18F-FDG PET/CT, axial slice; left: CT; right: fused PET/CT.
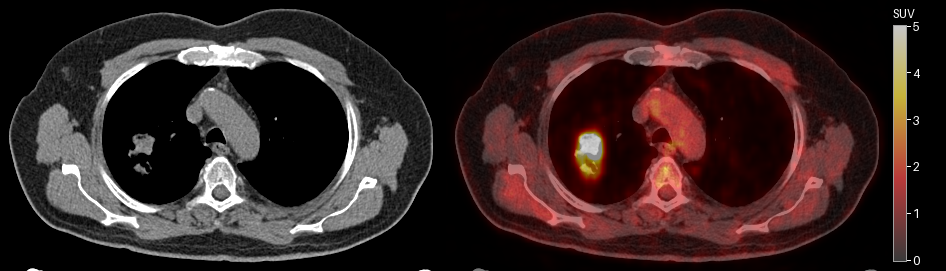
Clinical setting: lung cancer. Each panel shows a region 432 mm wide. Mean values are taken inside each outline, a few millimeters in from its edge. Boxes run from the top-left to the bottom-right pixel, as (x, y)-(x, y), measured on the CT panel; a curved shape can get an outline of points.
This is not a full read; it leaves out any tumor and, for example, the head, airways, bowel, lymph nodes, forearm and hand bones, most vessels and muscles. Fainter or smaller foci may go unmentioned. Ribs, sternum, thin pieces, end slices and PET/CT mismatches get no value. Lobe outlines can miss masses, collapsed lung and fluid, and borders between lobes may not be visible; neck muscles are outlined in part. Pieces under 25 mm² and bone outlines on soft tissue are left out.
Chest.
The left lower lobe is at (264, 191)-(312, 204). Left upper lobe, (228, 63)-(347, 196), SUVmean 0.4. Right upper lobe (103, 62)-(216, 202): SUVmean 0.5. The aorta is at (202, 89)-(258, 158), SUVmean 1.7. Left deep back muscles (225, 206)-(259, 228): SUVmean 0.8. Right deep back muscles, (177, 206)-(213, 228), SUVmean 1.0. The left scapula is at outline (365, 177) (373, 178) (376, 181) (375, 184) (372, 187) (360, 190) (353, 202) (345, 210) (326, 217) (321, 224) (322, 229) (320, 231) (311, 229) (291, 231) (296, 225) (315, 224) (328, 215) (346, 207) (354, 197) (360, 182). Right scapula: outline (65, 164) (77, 167) (80, 185) (91, 198) (114, 214) (134, 217) (137, 225) (127, 221) (104, 223) (104, 211) (82, 192) (74, 174) (63, 172) (62, 166). Sternum at (203, 46)-(243, 66). The vertebra is at (187, 157)-(246, 210), SUVmean 2.2. Right ribs: (105, 63)-(144, 101) and outline (102, 172) (134, 202) (158, 210) (143, 212) (125, 204) (111, 190). Left ribs at (290, 60)-(324, 81) and outline (347, 105) (352, 109) (355, 119) (355, 150) (346, 173) (336, 185) (341, 179) (347, 158) (350, 136).
There is a focus of increased uptake in the right lung field, in or next to the right upper lobe (peak above SUV 5, the top of the scale), at (130, 132)-(156, 173).